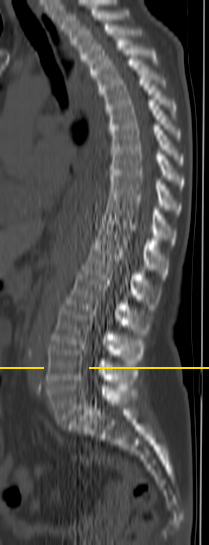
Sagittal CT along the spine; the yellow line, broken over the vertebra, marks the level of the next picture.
The slice is at L4.
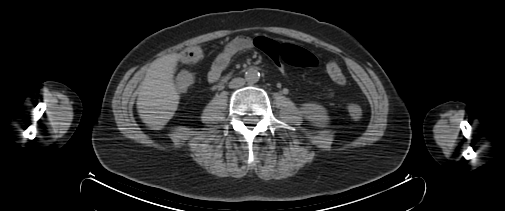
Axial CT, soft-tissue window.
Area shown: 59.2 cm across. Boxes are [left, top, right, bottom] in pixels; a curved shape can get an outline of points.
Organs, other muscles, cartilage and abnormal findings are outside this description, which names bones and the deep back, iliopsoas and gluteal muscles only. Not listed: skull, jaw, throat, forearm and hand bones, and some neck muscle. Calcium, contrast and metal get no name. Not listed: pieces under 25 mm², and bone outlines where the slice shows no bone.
L4 at outline 246,87 264,91 273,117 292,128 276,127 272,132 267,126 259,131 251,141 250,161 248,142 231,122 233,119 241,122 252,131 264,116 230,112 233,93. Left paraspinal muscles at [256, 135, 309, 178]. Right paraspinal muscles at [192, 134, 246, 176]. Left psoas muscle: [274, 94, 300, 123]. Right psoas muscle at [202, 93, 227, 122].